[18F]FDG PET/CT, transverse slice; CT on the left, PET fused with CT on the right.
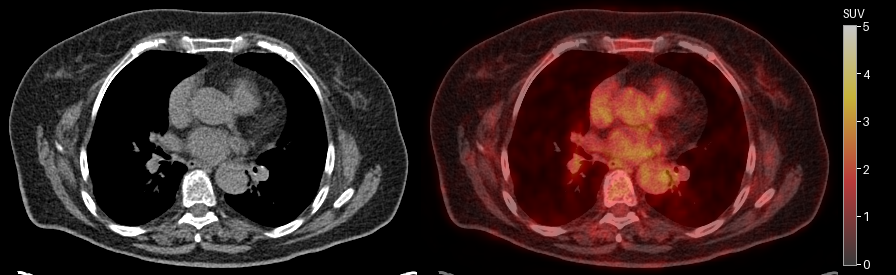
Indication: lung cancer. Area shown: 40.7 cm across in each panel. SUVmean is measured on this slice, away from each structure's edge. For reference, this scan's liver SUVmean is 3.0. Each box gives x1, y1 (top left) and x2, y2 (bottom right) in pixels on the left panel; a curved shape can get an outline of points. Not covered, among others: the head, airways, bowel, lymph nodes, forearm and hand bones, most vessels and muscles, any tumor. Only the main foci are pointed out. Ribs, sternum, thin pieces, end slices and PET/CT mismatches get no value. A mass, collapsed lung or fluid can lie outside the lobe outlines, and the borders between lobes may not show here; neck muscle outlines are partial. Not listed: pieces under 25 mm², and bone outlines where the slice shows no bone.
Chest.
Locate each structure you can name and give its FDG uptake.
| Structure | Location | Uptake |
|---|---|---|
| left lower lobe | x1=225 y1=169 x2=321 y2=226 | SUVmean 0.8, well below the liver |
| right lower lobe | x1=89 y1=162 x2=185 y2=225 | SUVmean 0.8, well below the liver |
| right middle lobe | x1=88 y1=59 x2=201 y2=166 | SUVmean 0.6, well below the liver |
| left upper lobe | x1=234 y1=53 x2=326 y2=171 | SUVmean 0.6, well below the liver |
| right upper lobe | x1=128 y1=52 x2=204 y2=66 | - |
| myocardium | x1=260 y1=116 x2=273 y2=128 | - |
| left atrium | x1=188 y1=129 x2=239 y2=160 | SUVmean 2.2, below the liver |
| right atrium | x1=166 y1=79 x2=193 y2=120 | SUVmean 2.1, below the liver |
| right ventricle | x1=222 y1=76 x2=259 y2=112 | SUVmean 1.6, below the liver |
| aorta | x1=191 y1=92 x2=230 y2=123 and x1=216 y1=162 x2=247 y2=194 | SUVmean 2.3, below the liver |
| left deep back muscles | x1=203 y1=224 x2=245 y2=242 | SUVmean 0.9 |
| right deep back muscles | x1=156 y1=224 x2=193 y2=245 | SUVmean 1.2 |
| left scapula | x1=334 y1=189 x2=352 y2=206 | - |
| sternum | x1=190 y1=39 x2=234 y2=51 | - |
| vertebra | x1=183 y1=172 x2=215 y2=206 and x1=179 y1=213 x2=216 y2=228 | SUVmean 2.0 |
| right ribs | outline 137,46 138,51 135,57 129,60 108,82 93,117 94,104 106,79 and x1=80 y1=152 x2=87 y2=180 and x1=82 y1=192 x2=96 y2=215 and x1=111 y1=226 x2=145 y2=235 | - |
| left ribs | x1=286 y1=53 x2=321 y2=98 and x1=325 y1=146 x2=333 y2=174 and x1=311 y1=189 x2=327 y2=214 and x1=265 y1=221 x2=301 y2=237 | - |